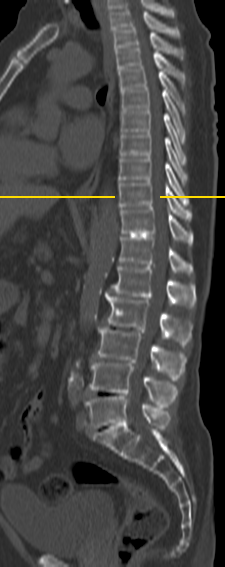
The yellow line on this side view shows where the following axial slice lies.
Level: T10.
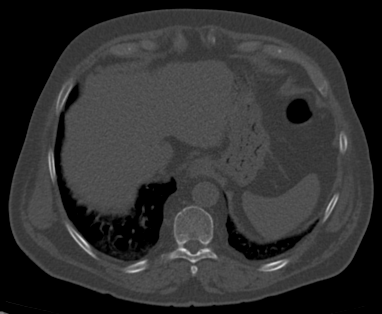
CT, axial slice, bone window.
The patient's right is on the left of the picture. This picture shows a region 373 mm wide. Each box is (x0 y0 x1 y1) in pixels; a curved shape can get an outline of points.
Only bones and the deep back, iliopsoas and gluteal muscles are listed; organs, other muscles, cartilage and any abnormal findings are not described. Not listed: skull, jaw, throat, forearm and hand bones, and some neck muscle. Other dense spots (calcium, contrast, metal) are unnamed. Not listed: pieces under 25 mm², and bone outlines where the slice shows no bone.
Anatomy:
- Part of T9: (192 265 197 272)
- T10: (161 205 221 264)
- Left rib 7: (318 80 326 95)
- Left rib 8: (339 133 346 153)
- Left rib 9: (322 194 337 223)
- Left rib 10: (258 259 286 270)
- Right rib 7: (56 80 71 113)
- Right rib 8: (48 150 55 183)
- Right rib 9: (67 225 98 260)
- Right rib 10: (124 259 148 272)
- Left paraspinal muscles: (199 262 249 287)
- Right paraspinal muscles: (133 262 188 287)